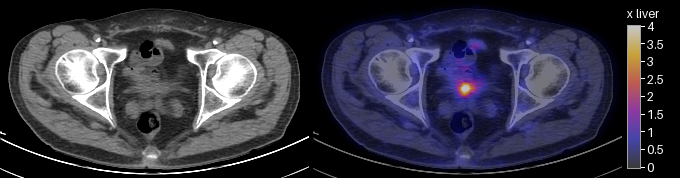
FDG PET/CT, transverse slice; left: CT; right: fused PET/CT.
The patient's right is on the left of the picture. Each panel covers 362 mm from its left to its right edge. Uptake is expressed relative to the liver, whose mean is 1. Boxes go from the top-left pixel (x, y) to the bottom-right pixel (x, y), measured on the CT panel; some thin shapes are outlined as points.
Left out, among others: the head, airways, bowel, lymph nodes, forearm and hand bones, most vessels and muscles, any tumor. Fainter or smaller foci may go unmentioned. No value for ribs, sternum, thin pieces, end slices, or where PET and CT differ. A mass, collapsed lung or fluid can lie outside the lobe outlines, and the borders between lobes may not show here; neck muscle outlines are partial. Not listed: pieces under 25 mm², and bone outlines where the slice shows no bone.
Pelvic level.
| Structure | Location | Uptake |
|---|---|---|
| left external iliac or femoral artery | (213, 37) to (221, 44) | - |
| right external iliac or femoral artery | (93, 35) to (99, 41) | - |
| left external iliac or femoral vein | (205, 42) to (212, 48) | - |
| right external iliac or femoral vein | (101, 39) to (106, 45) | - |
| left gluteus maximus | outline (278, 106) (277, 119) (265, 132) (192, 154) (174, 153) (185, 142) (205, 132) (254, 118) (261, 111) | about 0.3 x liver |
| right gluteus maximus | outline (30, 102) (38, 103) (117, 138) (128, 147) (130, 153) (119, 154) (57, 134) (32, 114) (29, 109) | about 0.3 x liver |
| left gluteus medius | (260, 68) to (285, 110) | - |
| right gluteus medius | (20, 52) to (44, 101) | about 0.3 x liver |
| left gluteus minimus | outline (267, 57) (270, 58) (271, 62) (269, 85) (260, 96) (250, 100) (263, 79) | - |
| right gluteus minimus | outline (43, 55) (43, 75) (64, 98) (60, 98) (41, 86) (36, 79) (36, 71) | - |
| left iliopsoas muscle | (224, 34) to (253, 51) | about 0.3 x liver |
| right iliopsoas muscle | (61, 29) to (89, 47) | about 0.4 x liver |
| left pelvic bone around the acetabulum | outline (210, 49) (218, 50) (223, 55) (219, 63) (207, 67) (207, 79) (239, 100) (212, 114) (196, 127) (202, 104) (202, 79) (199, 68) (189, 60) (187, 51) | about 0.4 x liver |
| right pelvic bone around the acetabulum | outline (98, 48) (125, 49) (123, 59) (114, 65) (109, 77) (107, 98) (110, 122) (74, 97) (92, 87) (104, 72) (104, 66) (91, 54) | about 0.5 x liver |
| coccyx or lowest sacrum | (148, 155) to (155, 158) | - |
| left femur | (212, 53) to (256, 99) | about 0.1 x liver |
| right femur | (55, 49) to (98, 94) | about 0.2 x liver |
There is increased uptake at (145, 82) to (161, 95) (peak above the display maximum of 4 x liver).